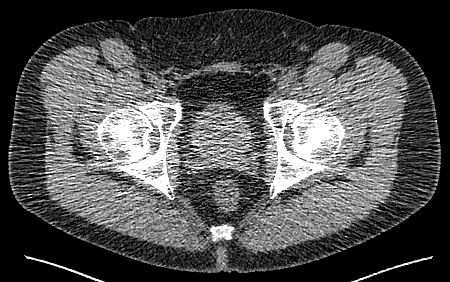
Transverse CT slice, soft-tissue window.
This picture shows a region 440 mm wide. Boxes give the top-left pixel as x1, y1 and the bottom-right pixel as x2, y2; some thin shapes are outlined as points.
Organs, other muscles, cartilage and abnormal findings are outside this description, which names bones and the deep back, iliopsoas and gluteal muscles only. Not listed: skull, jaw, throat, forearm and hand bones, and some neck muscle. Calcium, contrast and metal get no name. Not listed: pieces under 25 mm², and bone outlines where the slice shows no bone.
The slice passes through the pelvis.
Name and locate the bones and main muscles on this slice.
The left hip bone around the acetabulum is at x1=264 y1=100 x2=326 y2=197. The right hip bone around the acetabulum is at x1=119 y1=101 x2=180 y2=196. Coccyx or lowest sacrum at x1=210 y1=226 x2=233 y2=240. Left femur: x1=291 y1=108 x2=344 y2=162. The right femur is at x1=96 y1=108 x2=152 y2=163. Left gluteus maximus: x1=244 y1=164 x2=390 y2=250. Right gluteus maximus: x1=50 y1=163 x2=198 y2=250. Left gluteus medius: x1=348 y1=120 x2=387 y2=177. The right gluteus medius is at x1=45 y1=94 x2=84 y2=168. Left gluteus minimus at x1=338 y1=101 x2=364 y2=166. Right gluteus minimus: outline 82,121 86,124 87,139 103,160 91,156 77,140 79,124. Left iliopsoas at x1=293 y1=63 x2=335 y2=102. Right iliopsoas: x1=114 y1=66 x2=144 y2=97.